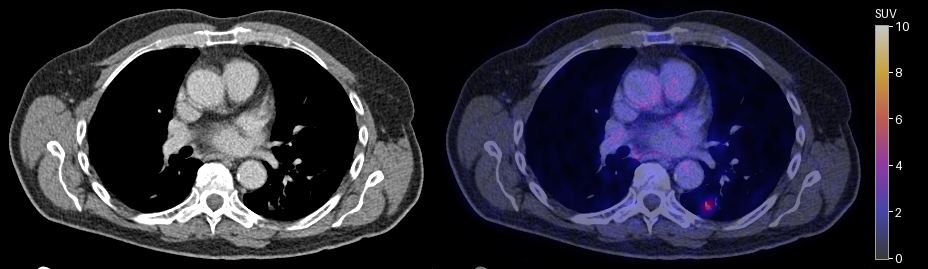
PET/CT with FDG, axial slice; left: CT; right: fused PET/CT.
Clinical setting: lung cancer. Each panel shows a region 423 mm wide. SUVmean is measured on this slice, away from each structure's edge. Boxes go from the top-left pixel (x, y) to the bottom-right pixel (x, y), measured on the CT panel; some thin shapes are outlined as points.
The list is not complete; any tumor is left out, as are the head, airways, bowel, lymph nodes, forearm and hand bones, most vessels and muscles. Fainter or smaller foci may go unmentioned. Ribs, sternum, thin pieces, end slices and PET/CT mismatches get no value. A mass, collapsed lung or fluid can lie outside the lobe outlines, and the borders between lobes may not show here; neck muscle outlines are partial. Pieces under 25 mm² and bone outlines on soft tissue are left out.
Thoracic level.
Outlined structures:
Lower lobe of the left lung: (243, 148) to (353, 221); mean SUV 0.8
Lower lobe of the right lung: (101, 154) to (200, 212); mean SUV 0.8
Upper lobe of the left lung: (246, 46) to (356, 155); mean SUV 0.6
Upper lobe of the right lung: (89, 49) to (197, 178); mean SUV 0.6
Left atrium: (210, 125) to (240, 148); mean SUV 1.8
Aorta: (186, 69) to (223, 107) and (237, 160) to (266, 188); mean SUV 2.1
Pulmonary trunk: (224, 60) to (256, 99); mean SUV 2.3
Pulmonary artery: (166, 131) to (193, 151); mean SUV 2.5
Left paraspinal muscles: (218, 220) to (259, 241); mean SUV 0.9
Right paraspinal muscles: (169, 217) to (208, 236); mean SUV 1.1
Left scapula: outline (378, 170) (383, 177) (366, 189) (360, 207) (347, 214) (338, 225) (334, 225) (343, 215) (357, 206) (368, 177)
Right scapula: outline (50, 141) (57, 142) (64, 152) (61, 178) (67, 190) (76, 198) (79, 209) (60, 181) (60, 160) (48, 149) (47, 144)
Sternum: (202, 28) to (240, 44)
Vertebrae (parts of two levels): (197, 163) to (231, 187) and outline (207, 191) (225, 192) (228, 204) (246, 217) (251, 225) (246, 227) (225, 213) (212, 216) (200, 212) (185, 221) (178, 221) (201, 201) (203, 192) and (207, 217) to (219, 230)
Right ribs: (103, 40) to (160, 87) and (77, 120) to (85, 144) and (78, 152) to (88, 173) and (93, 183) to (114, 208) and outline (193, 189) (198, 193) (197, 202) (171, 221) (138, 221) (137, 217) (143, 214) (162, 213) (178, 206) (191, 195)
Left ribs: (292, 43) to (326, 68) and (351, 92) to (362, 113) and (360, 126) to (366, 145) and (351, 154) to (362, 179) and outline (235, 192) (238, 200) (247, 209) (263, 219) (258, 223) (252, 222) (235, 209) (230, 200) and outline (334, 197) (337, 197) (337, 201) (333, 207) (316, 221) (306, 227) (287, 228) (313, 214)
A focus of increased uptake lies in the left lung field, in or next to the lower lobe of the left lung, at (266, 201) to (275, 210); SUV up to 5.4 here.